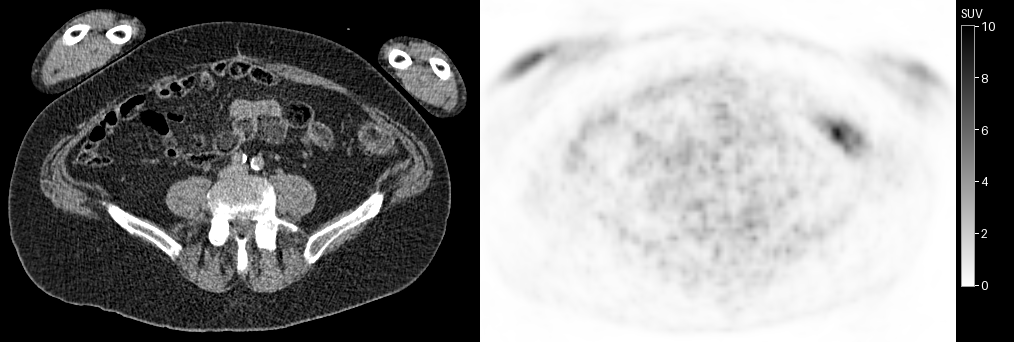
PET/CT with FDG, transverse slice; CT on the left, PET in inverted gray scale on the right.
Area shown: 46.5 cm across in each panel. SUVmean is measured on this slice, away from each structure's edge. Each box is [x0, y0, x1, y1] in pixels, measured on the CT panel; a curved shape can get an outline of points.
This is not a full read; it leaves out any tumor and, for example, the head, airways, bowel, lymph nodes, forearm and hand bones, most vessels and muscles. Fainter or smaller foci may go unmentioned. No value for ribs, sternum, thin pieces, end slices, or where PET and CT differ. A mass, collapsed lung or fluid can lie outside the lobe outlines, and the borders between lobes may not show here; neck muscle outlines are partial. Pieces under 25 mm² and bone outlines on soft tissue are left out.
Lower abdomen, at the iliac crests.
Left common iliac artery at [250, 156, 264, 171]. Right common iliac artery: [232, 153, 246, 166]. Left common iliac vein at [235, 167, 248, 174]. Right common iliac vein: [218, 167, 234, 178]. Left deep back muscles, [250, 250, 301, 291], SUVmean 1.2. Right deep back muscles [182, 242, 235, 289]: SUVmean 1.1. Left gluteus medius at [332, 233, 360, 249]. The left psoas is at [273, 175, 314, 215], SUVmean 1.5. Right psoas [169, 178, 208, 217]: SUVmean 1.8. Left ilium, outline 375,192 381,193 377,214 341,232 312,263 307,263 304,250 310,236 354,212, SUVmean 1.3. Right ilium outline 102,202 117,205 128,215 174,239 181,247 178,255 172,257 144,235 128,231 110,215: SUVmean 1.4. Vertebrae (parts of two levels), outline 270,187 274,195 275,217 294,225 295,231 278,229 274,248 270,248 269,238 256,232 257,218 227,218 228,229 216,234 212,243 210,221 219,205 257,204 and [215, 230, 228, 244] and [256, 233, 269, 248] and [238, 239, 246, 269], SUVmean 2.4.
A focus of increased uptake lies in or next to an elbow, forearm or hand, at [34, 52, 64, 72]; peak SUV 6.4 in this picture.
There is also increased uptake at [346, 121, 380, 151] (peak SUV 9.1 in this picture), outside the named organs.